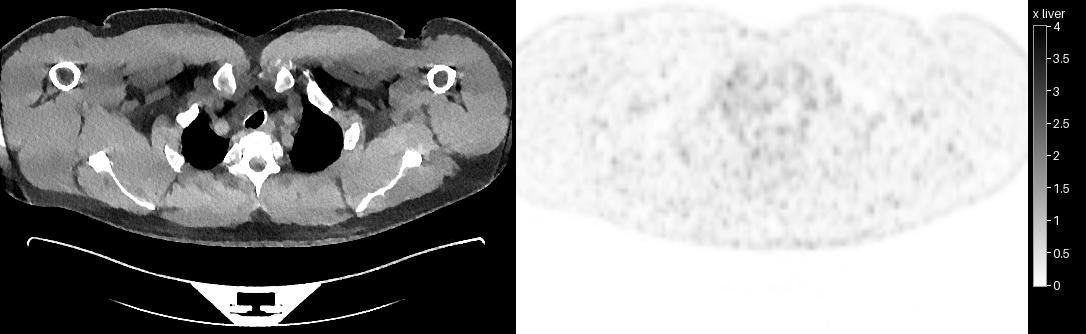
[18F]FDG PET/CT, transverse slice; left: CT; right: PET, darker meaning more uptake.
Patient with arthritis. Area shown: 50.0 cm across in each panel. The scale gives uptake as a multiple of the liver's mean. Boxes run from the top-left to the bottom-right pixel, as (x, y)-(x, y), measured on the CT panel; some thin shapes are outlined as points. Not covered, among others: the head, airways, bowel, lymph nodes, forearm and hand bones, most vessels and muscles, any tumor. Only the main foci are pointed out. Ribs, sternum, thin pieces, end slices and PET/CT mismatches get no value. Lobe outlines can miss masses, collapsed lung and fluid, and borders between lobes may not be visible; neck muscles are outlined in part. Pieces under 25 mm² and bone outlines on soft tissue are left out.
The slice passes through the thoracic inlet.
On this slice:
- Upper lobe of the left lung: (290, 104)-(344, 174); about 0.3 x liver
- Upper lobe of the right lung: (178, 118)-(231, 170); about 0.3 x liver
- Left paraspinal muscles: (263, 176)-(296, 212); about 0.2 x liver
- Right paraspinal muscles: (217, 176)-(254, 212); about 0.4 x liver
- Left clavicle: (276, 67)-(294, 91); about 0.8 x liver
- Right clavicle: (213, 64)-(235, 92); about 0.8 x liver
- Left humerus: (428, 62)-(456, 92); about 0.3 x liver
- Right humerus: (49, 61)-(79, 89); about 0.4 x liver
- Left scapula: outline (408, 150) (421, 156) (420, 166) (405, 169) (390, 189) (373, 198) (359, 212) (359, 205) (367, 196) (389, 187) (398, 177); about 0.3 x liver
- Right scapula: outline (100, 151) (105, 153) (112, 174) (120, 186) (138, 201) (152, 204) (151, 209) (127, 197) (109, 175) (92, 169) (90, 158); about 0.6 x liver
- Sternum: (264, 58)-(281, 74)
- Vertebrae (parts of two levels): (241, 133)-(257, 143) and (235, 142)-(277, 201); about 0.6 x liver
- Right ribs: (177, 103)-(197, 127) and (221, 145)-(239, 163) and (166, 146)-(185, 170)
- Left ribs: (304, 72)-(331, 113) and (345, 123)-(359, 149) and (276, 145)-(283, 156)